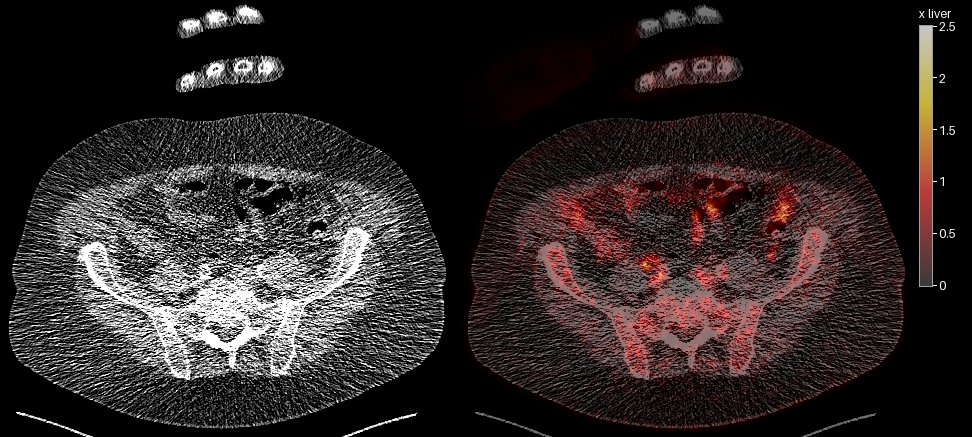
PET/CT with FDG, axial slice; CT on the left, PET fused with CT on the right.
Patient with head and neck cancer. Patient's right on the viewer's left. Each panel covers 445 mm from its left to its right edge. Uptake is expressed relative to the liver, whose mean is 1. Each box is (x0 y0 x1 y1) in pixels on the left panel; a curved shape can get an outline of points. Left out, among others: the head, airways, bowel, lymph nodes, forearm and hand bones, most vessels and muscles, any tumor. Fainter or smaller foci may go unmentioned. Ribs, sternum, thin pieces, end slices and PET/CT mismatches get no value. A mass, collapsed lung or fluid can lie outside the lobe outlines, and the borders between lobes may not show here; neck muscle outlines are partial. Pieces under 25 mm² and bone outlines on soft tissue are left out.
The slice passes through the pelvis.
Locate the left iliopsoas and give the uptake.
At (267 245 342 295); mean uptake 0.1 times the liver's.
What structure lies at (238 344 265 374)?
Left deep back muscles, mean uptake 0.2 times the liver's.
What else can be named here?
Left iliac vein: (230 267 259 286); mean uptake 0.7 times the liver's
Left ilium: outline 351,227 368,233 369,242 361,268 322,298 304,306 294,334 294,355 284,374 273,375 270,372 271,343 283,319 286,301 313,295 335,280 343,257 344,235; mean uptake 0.5 times the liver's
Right gluteus medius: (78 281 160 349); mean uptake 0.2 times the liver's
Left gluteus medius: (300 259 377 341); mean uptake 0.2 times the liver's
Right iliac vein: (190 275 203 287)
Right ilium: outline 95,241 105,247 114,278 129,295 164,308 186,350 187,378 173,374 151,319 135,306 96,286 88,276 79,255 83,246; mean uptake 0.5 times the liver's
Left iliac artery: (255 264 266 278)
Right iliopsoas: (113 261 186 304); mean uptake 0.1 times the liver's
Right iliac artery: (196 264 209 277)
Left gluteus maximus: (300 333 340 361); mean uptake 0.2 times the liver's
Right gluteus maximus: (129 349 160 366)
Right deep back muscles: (193 349 225 375); mean uptake 0.2 times the liver's
Sacrum: (166 288 285 364); mean uptake 0.5 times the liver's